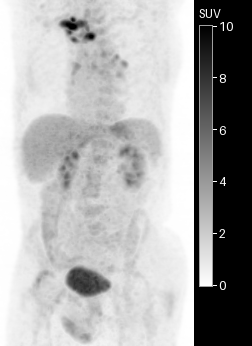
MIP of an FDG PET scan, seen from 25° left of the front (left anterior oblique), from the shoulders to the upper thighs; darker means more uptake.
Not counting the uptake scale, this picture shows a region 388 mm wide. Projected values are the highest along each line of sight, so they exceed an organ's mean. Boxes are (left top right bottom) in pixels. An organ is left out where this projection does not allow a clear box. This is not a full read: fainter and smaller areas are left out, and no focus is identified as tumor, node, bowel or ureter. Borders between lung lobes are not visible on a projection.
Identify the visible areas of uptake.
Liver (17 113 117 187): projected value about SUV 3.1. Spleen, (118 117 164 169), projected value about SUV 2.3. The left kidney is at (111 141 148 195), peak SUV 6.4 in this picture. Right kidney, (52 147 81 198), peak SUV 6.9 in this picture. Urinary bladder, (63 266 112 300), peak SUV 8.3 in this picture.
Increased uptake in the chest, right of the midline covers (58 18 89 43) (peak above SUV 10, the top of the scale). A focus of increased uptake lies in the lower chest or upper abdomen, left of the midline, at (108 122 128 139); peak SUV 5.2 in this picture. A focus of increased uptake lies in the chest, right of the midline, at (73 62 81 70); peak SUV 4.3 in this picture.